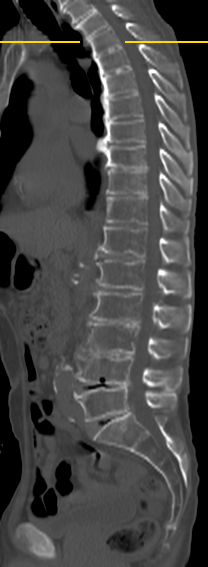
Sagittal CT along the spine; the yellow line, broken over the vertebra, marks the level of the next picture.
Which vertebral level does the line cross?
The line crosses the T4 vertebral body.
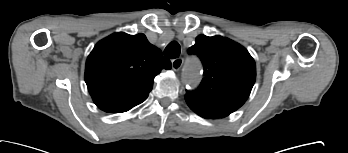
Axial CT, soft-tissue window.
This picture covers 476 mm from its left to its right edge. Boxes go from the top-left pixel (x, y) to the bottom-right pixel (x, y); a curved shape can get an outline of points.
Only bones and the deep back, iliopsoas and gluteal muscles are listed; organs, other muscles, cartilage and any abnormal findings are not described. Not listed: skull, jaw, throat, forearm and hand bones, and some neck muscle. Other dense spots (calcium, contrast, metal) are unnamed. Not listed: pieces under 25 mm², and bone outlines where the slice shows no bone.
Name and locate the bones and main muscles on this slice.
| Structure | Location |
|---|---|
| T4 | (154, 73) to (178, 98) and (159, 111) to (168, 133) and (171, 106) to (177, 110) |
| part of T5 | outline (155, 100) (162, 108) (156, 109) (152, 113) (140, 118) (138, 116) (139, 114) and (178, 113) to (187, 120) and (169, 103) to (176, 108) |
| left rib 1 | (203, 26) to (222, 35) |
| left rib 2 | (248, 46) to (257, 58) |
| left rib 3 | (250, 83) to (257, 100) |
| left rib 4 | (229, 111) to (242, 121) |
| left rib 5 | (189, 115) to (210, 124) |
| right rib 1 | (116, 24) to (136, 34) |
| right rib 2 | (85, 43) to (92, 55) |
| right rib 3 | (80, 81) to (86, 94) |
| right rib 4 | (87, 103) to (97, 112) |
| right rib 5 | outline (152, 93) (152, 100) (135, 116) (112, 123) (102, 120) (102, 117) (128, 112) (144, 102) |
| sternum | (163, 20) to (168, 24) |
| left clavicle | (183, 15) to (199, 32) |
| right clavicle | (140, 13) to (161, 32) |
| left humerus | (292, 33) to (318, 67) |
| right humerus | (30, 28) to (51, 49) |
| left scapula | outline (287, 56) (293, 61) (288, 67) (288, 76) (274, 84) (266, 105) (249, 124) (238, 132) (242, 125) (248, 122) (264, 105) (270, 93) (274, 72) (276, 70) (281, 72) (284, 69) |
| right scapula | outline (65, 78) (69, 80) (70, 103) (76, 116) (96, 135) (97, 139) (75, 117) (69, 104) (68, 91) (57, 85) (57, 79) (62, 80) |
| left paraspinal muscles | (167, 115) to (187, 127) |
| right paraspinal muscles | (138, 114) to (159, 127) |